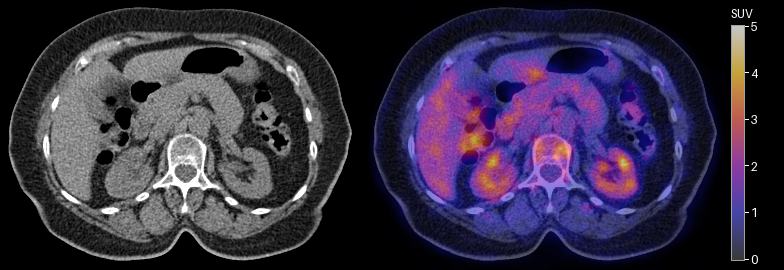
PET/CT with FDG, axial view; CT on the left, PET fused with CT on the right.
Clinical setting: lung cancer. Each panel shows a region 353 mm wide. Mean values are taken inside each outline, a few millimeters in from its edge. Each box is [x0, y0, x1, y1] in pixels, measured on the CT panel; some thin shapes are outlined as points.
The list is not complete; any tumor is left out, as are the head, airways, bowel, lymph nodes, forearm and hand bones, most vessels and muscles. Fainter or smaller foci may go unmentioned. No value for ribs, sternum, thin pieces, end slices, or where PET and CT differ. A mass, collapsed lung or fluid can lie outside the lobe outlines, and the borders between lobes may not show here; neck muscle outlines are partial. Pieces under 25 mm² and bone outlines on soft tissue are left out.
The slice passes through the abdomen.
Gallbladder, [85, 91, 108, 119], mean SUV 2.1. The left kidney is at [220, 148, 271, 197], mean SUV 2.8. Right kidney, [105, 148, 153, 197], mean SUV 2.8. Liver outline 185,46 198,47 189,50 179,63 156,79 143,82 120,76 84,92 85,110 97,124 99,140 90,172 90,197 80,199 72,194 55,171 51,148 52,121 63,91 72,78 100,58 110,61 122,74 125,64 135,55: mean SUV 1.9. The pancreas is at [148, 78, 242, 133], mean SUV 1.9. Stomach with its contents [149, 44, 256, 85]: mean SUV 0.8. Aorta [188, 112, 210, 134]: mean SUV 1.5. The IVC is at [151, 118, 173, 137], mean SUV 1.6. Left paraspinal muscles, [191, 191, 251, 234], mean SUV 0.8. The right paraspinal muscles are at [112, 191, 179, 236], mean SUV 0.9. Vertebra [154, 134, 219, 196] and [183, 203, 187, 211]: mean SUV 2.5. Right ribs: [77, 57, 85, 68] and [52, 95, 57, 108] and [43, 135, 48, 156] and [62, 189, 77, 202] and [135, 192, 147, 200] and [102, 208, 118, 213]. Left ribs at [286, 68, 298, 83] and [306, 108, 310, 120] and [311, 141, 316, 157] and [294, 184, 305, 199] and [226, 198, 238, 204] and [252, 209, 270, 213].
On PET there is increased uptake at [256, 159, 261, 166], in or next to the left kidney (SUV up to 4.7 here).